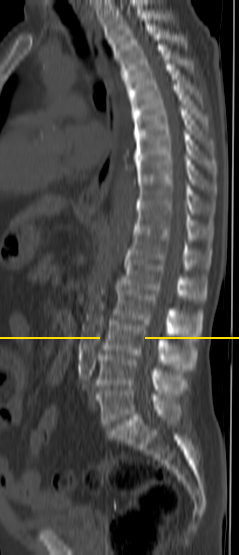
Sagittal CT along the spine; the yellow line, broken over the vertebra, marks the level of the next picture.
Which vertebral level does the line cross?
Level: L3.
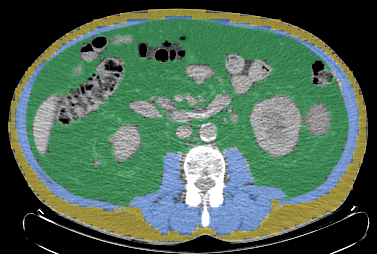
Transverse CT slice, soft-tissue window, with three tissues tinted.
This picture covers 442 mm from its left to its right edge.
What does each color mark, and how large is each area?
Green: visceral fat, 431 cm²
Yellow: subcutaneous fat, 130 cm²
Blue: skeletal muscle, 146 cm²